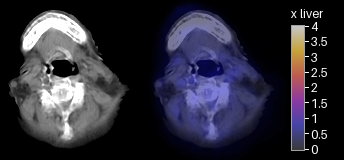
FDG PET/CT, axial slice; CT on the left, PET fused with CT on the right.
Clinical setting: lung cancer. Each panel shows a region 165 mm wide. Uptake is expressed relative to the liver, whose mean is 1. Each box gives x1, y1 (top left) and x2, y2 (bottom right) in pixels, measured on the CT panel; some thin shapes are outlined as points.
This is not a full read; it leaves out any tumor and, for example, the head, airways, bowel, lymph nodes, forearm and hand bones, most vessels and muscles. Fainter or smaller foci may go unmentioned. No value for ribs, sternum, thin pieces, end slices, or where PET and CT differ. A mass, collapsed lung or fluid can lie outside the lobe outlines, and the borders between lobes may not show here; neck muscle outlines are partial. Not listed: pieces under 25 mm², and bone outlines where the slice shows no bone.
Level of the middle cervical spine.
Left paraspinal muscles (part), x1=72 y1=113 x2=89 y2=130, about 0.4 x liver. Right paraspinal muscles (part) at x1=42 y1=118 x2=57 y2=131. Cervical vertebrae (parts of two levels): x1=51 y1=81 x2=83 y2=97 and x1=42 y1=88 x2=83 y2=123 and x1=40 y1=90 x2=47 y2=100.